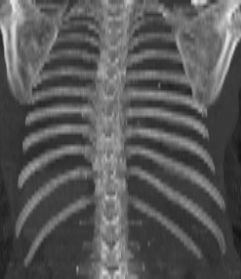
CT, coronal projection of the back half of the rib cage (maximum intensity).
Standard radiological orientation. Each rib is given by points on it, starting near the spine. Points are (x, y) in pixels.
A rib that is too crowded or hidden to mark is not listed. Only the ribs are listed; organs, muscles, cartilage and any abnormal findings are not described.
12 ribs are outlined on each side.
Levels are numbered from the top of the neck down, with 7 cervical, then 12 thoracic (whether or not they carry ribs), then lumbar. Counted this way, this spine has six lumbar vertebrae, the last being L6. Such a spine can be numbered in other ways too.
Right 1st rib: (87, 5)
Right 2nd rib: (87, 14)
Right 3rd rib: (86, 24)
Right 4th rib: (86, 37) (65, 37)
Right 5th rib: (86, 54) (65, 53)
Right 6th rib: (84, 72) (63, 70) (42, 76)
Right 7th rib: (82, 89) (61, 89) (40, 93)
Right 8th rib: (80, 110) (59, 110) (38, 114)
Right 9th rib: (80, 128) (58, 129) (39, 135)
Right 10th rib: (80, 147) (59, 151) (39, 162)
Right 11th rib: (81, 172) (60, 178) (40, 192)
Right 12th rib: (82, 201) (61, 215) (40, 235)
Left 1st rib: (146, 1)
Left 2nd rib: (144, 10)
Left 3rd rib: (145, 20) (165, 22)
Left 4th rib: (145, 37) (165, 37)
Left 5th rib: (144, 51) (165, 51)
Left 6th rib: (142, 75) (163, 76) (183, 78)
Left 7th rib: (140, 91) (160, 93) (181, 97)
Left 8th rib: (138, 112) (159, 114) (180, 118)
Left 9th rib: (138, 130) (159, 133) (180, 141)
Left 10th rib: (139, 150) (160, 158) (181, 167)
Left 11th rib: (139, 174) (160, 187) (182, 201)
Left 12th rib: (140, 205) (161, 219) (182, 237)